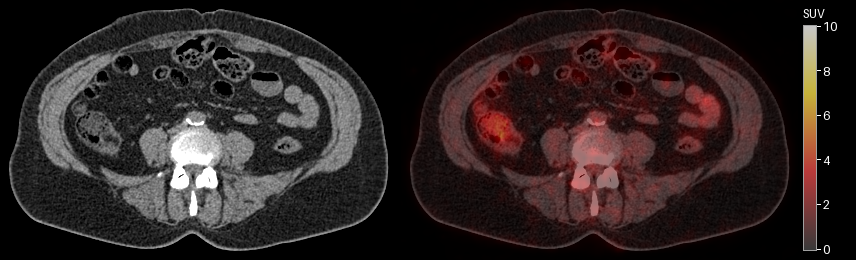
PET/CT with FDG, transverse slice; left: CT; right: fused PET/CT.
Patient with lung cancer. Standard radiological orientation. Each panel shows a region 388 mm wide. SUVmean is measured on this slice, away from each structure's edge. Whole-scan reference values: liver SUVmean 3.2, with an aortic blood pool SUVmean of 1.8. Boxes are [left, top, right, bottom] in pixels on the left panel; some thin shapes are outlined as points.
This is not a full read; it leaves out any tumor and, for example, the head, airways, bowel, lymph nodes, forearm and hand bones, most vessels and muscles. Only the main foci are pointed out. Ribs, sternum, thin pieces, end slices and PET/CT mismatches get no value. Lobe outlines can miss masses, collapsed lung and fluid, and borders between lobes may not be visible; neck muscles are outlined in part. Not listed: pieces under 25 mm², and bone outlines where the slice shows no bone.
Abdomen.
Left common iliac artery: [198, 115, 204, 124]. Right common iliac artery: [184, 114, 195, 124]. The left deep back muscles are at [201, 181, 263, 225], SUVmean 1.1. Right deep back muscles [125, 181, 186, 222]: SUVmean 0.8. Left psoas [222, 132, 252, 165]: SUVmean 1.3. Right psoas [141, 129, 167, 164]: SUVmean 1.3. Vertebrae (parts of two levels): outline 184,134 189,135 187,139 192,141 195,151 212,156 206,164 188,162 182,165 184,173 177,177 178,187 173,187 170,183 178,164 172,157 173,143 and [204, 168, 217, 187] and [196, 174, 207, 185] and [178, 175, 187, 187] and [190, 194, 197, 214].